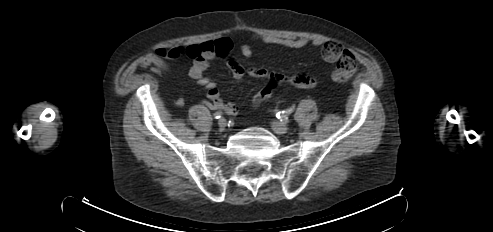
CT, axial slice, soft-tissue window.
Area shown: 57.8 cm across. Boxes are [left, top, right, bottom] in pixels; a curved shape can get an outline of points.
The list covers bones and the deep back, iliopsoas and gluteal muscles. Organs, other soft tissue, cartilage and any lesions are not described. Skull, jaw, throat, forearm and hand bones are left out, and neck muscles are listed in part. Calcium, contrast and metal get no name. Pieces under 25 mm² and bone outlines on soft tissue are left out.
The slice passes through the pelvis.
On this slice:
Left ilium: outline 362,84 373,91 373,98 363,122 330,148 304,187 288,198 283,192 282,183 301,158 303,144 326,140 350,120 358,103
Right ilium: outline 144,85 148,86 156,113 165,128 182,142 201,146 205,167 224,187 221,201 208,197 198,186 181,157 147,127 143,104 136,95 137,90
Sacrum: [202, 142, 302, 195]
Left deep back muscles: [260, 183, 280, 201]
Right deep back muscles: [227, 187, 249, 203]
Left gluteus maximus: [308, 165, 349, 196]
Right gluteus maximus: [155, 175, 197, 200]
Left gluteus medius: outline 375,109 381,112 383,118 376,145 368,152 347,158 318,172 324,159 340,143 359,132
Right gluteus medius: outline 126,120 146,139 179,160 188,173 187,177 153,167 140,160 126,140 123,128
Right gluteus minimus: outline 134,104 137,104 139,108 142,121 158,141 148,139 136,128 133,115
Left iliacus: outline 353,91 357,93 357,102 349,120 321,139 311,138 309,134 328,115 342,115 345,112
Left psoas: [294, 100, 317, 130]
Right iliopsoas: [156, 103, 211, 142]
Vertebra: [233, 127, 277, 141]